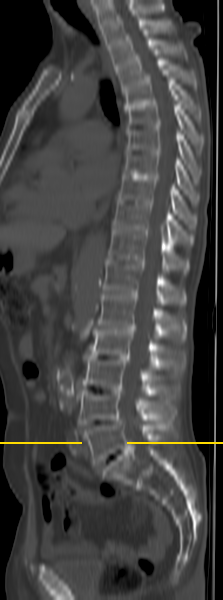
Sagittal CT along the spine; the yellow line, broken over the vertebra, marks the level of the next picture.
The line crosses the L5 vertebral body.
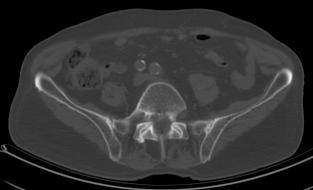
Axial CT, bone window.
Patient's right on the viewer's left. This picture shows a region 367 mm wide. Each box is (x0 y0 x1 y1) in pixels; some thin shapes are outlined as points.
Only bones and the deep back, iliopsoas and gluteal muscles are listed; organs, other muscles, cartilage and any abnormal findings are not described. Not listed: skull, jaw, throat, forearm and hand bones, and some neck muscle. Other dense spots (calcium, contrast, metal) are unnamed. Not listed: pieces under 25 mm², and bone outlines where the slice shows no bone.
[{"structure": "L5", "location": "(126 82 185 120) and outline 150,126 156,135 163,137 163,156 161,155 161,144 158,140 147,138 141,141 142,133 and (167 127 181 138)"}, {"structure": "left iliac bone", "location": "outline 283,68 289,69 292,74 290,83 271,99 230,121 217,138 209,159 201,162 200,146 211,121 256,103"}, {"structure": "right iliac bone", "location": "outline 38,72 48,76 76,105 109,118 113,134 121,147 118,161 109,156 102,134 87,117 36,87 34,79"}, {"structure": "sacrum", "location": "(189 120 210 133) and (112 119 129 133) and (176 123 185 128)"}, {"structure": "left paraspinal muscles", "location": "(168 142 196 167)"}, {"structure": "right paraspinal muscles", "location": "(123 142 157 168)"}, {"structure": "left gluteus medius", "location": "outline 282,92 282,101 269,115 222,149 216,149 223,133 235,121"}, {"structure": "right gluteus medius", "location": "outline 43,97 50,98 89,122 101,136 104,147 101,149 59,119 44,104"}, {"structure": "left psoas muscle", "location": "(190 75 216 102)"}, {"structure": "left iliacus muscle", "location": "outline 255,97 256,99 254,101 242,108 224,114 217,114 235,102"}, {"structure": "right psoas muscle", "location": "(101 83 124 104)"}, {"structure": "right iliacus muscle", "location": "(85 104 100 111)"}]